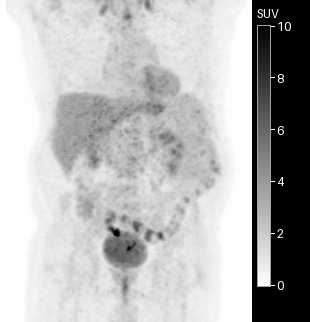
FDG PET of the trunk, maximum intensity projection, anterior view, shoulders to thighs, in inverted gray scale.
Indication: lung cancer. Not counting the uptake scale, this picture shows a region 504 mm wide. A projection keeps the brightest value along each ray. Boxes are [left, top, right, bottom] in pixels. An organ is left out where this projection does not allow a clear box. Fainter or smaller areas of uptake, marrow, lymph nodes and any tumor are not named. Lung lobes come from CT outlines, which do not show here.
Heart [104, 63, 182, 108]: peak SUV 5.3 in this picture. Liver [48, 93, 146, 181]: projected value about SUV 3.5. Right kidney [73, 116, 114, 175]: peak SUV 5.8 in this picture. Left kidney, [152, 123, 190, 181], peak SUV 5.7 in this picture. The urinary bladder is at [102, 230, 147, 270], peak SUV 6.9 in this picture.
A focus of increased uptake lies in the lower neck, left of the midline, at [143, 0, 150, 9]; peak SUV 6.0 in this picture. There is a focus of increased uptake in the lower neck or upper chest, near the midline (peak SUV 5.9 in this picture), at [122, 11, 131, 20]. A focus of increased uptake lies in the lower neck or upper chest, right of the midline, at [99, 3, 107, 13]; peak SUV 4.8 in this picture.
Further increased uptake at [106, 224, 120, 237], [131, 219, 142, 232], [143, 228, 153, 241], [121, 276, 127, 295], [104, 212, 115, 224] and [155, 231, 163, 240] (brightest of these: peak above SUV 10, the top of the scale) lies outside the named organs, though on this projection it may overlap them.